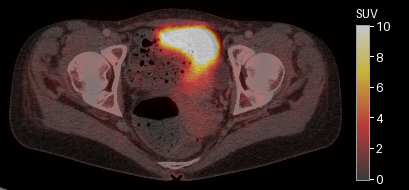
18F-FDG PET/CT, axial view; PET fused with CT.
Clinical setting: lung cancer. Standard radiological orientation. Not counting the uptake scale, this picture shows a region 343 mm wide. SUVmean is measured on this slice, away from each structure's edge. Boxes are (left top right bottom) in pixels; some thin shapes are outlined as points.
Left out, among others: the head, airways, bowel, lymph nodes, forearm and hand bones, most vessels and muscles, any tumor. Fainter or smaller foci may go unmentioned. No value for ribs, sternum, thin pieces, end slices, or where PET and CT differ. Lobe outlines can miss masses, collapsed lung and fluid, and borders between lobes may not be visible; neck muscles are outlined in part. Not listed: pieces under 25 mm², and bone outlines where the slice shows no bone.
Pelvis.
Outlined structures:
- Urinary bladder: (192 38 214 66); peak over SUV 10, where the scale ends
- Left external iliac or femoral artery: (245 30 252 37)
- Right external iliac or femoral artery: (102 29 109 35)
- Left external iliac or femoral vein: (233 35 244 43)
- Right external iliac or femoral vein: (110 32 120 42)
- Left gluteus maximus: outline 313,100 314,111 301,128 248,143 221,159 208,159 210,150 235,130; SUVmean about 0.6
- Right gluteus maximus: outline 41,96 117,130 146,153 154,166 147,168 87,135 51,128 42,119 39,109; SUVmean about 0.6
- Left gluteus medius: (292 64 321 106); SUVmean about 0.7
- Right gluteus medius: (30 49 52 94); SUVmean about 0.8
- Left gluteus minimus: outline 302,55 306,61 303,79 288,97 281,97 281,93 293,79 298,69 299,56
- Right gluteus minimus: outline 53,47 55,54 52,66 58,79 66,86 70,94 51,82 45,72 47,71 48,52
- Left iliopsoas: (248 27 284 48); SUVmean about 0.6
- Right iliopsoas: (73 26 104 45); SUVmean about 0.6
- Left hip bone around the acetabulum: (227 46 272 114); SUVmean about 1.2
- Right hip bone around the acetabulum: (82 44 127 115); SUVmean about 1.1
- Coccyx or lowest sacrum: (161 160 195 168)
- Left femur: (245 52 284 93); SUVmean about 0.9
- Right femur: (67 51 109 93); SUVmean about 0.9
Increased uptake in or close to the urinary bladder lies at (157 25 220 80); peak over SUV 10, where the scale ends.